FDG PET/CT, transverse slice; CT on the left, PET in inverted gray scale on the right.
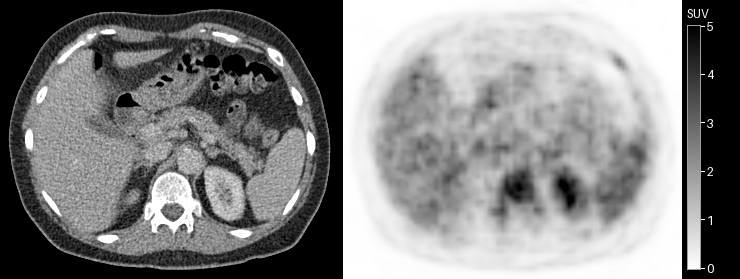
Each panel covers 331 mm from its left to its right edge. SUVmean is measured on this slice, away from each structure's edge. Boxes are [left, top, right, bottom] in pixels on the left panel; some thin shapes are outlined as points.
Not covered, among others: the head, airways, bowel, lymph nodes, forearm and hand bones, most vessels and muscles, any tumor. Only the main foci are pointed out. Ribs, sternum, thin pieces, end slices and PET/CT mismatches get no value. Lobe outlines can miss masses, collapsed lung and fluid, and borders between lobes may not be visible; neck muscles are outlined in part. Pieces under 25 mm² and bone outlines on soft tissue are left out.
Abdominal level.
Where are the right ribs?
At [37, 87, 46, 101] and [26, 128, 31, 147] and [43, 191, 59, 213] and [145, 205, 152, 218] and [97, 236, 116, 241].
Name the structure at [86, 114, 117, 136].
Gallbladder, SUVmean about 1.6, below the liver.
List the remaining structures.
Pancreas: outline 172,107 193,107 211,116 229,139 253,148 259,167 248,175 237,158 232,158 213,136 203,138 193,122 161,126 158,119; SUVmean about 1.7, below the liver
Left kidney: [204, 167, 243, 219]; SUVmean about 3.5, above the liver
Right kidney: [124, 188, 139, 204]
Left deep back muscles: [178, 224, 234, 252]; SUVmean about 0.6
Right deep back muscles: [120, 227, 170, 250]; SUVmean about 0.7
Right adrenal gland: [134, 160, 153, 170]
Vertebra: [151, 173, 193, 232]; SUVmean about 3.8
Left adrenal gland: [206, 147, 228, 156]
Aorta: [177, 148, 203, 173]; SUVmean about 2.1, similar to the liver
Portal and splenic vein: [140, 123, 162, 138] and [204, 136, 214, 142]; SUVmean about 1.9, similar to the liver
Inferior vena cava: [143, 140, 171, 161]; SUVmean about 2.6, above the liver
Left ribs: [269, 48, 282, 64] and [292, 87, 300, 102] and [308, 131, 314, 153] and [285, 190, 299, 213] and [194, 203, 200, 214] and [232, 230, 251, 236]
Stomach: [131, 54, 203, 109]; SUVmean about 1.9, similar to the liver
Spleen: [246, 128, 305, 219]; SUVmean about 2.7, above the liver
Liver: [34, 50, 136, 230] and [114, 50, 168, 67]; SUVmean about 2.2
Increased uptake in or close to the left kidney lies at [214, 177, 232, 207]; peak over SUV 5, where the scale ends.